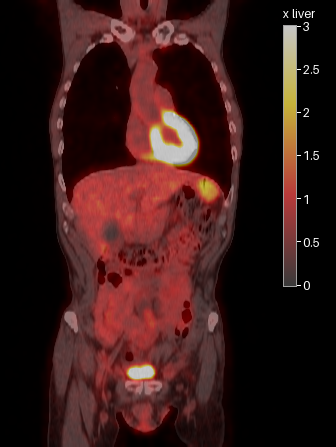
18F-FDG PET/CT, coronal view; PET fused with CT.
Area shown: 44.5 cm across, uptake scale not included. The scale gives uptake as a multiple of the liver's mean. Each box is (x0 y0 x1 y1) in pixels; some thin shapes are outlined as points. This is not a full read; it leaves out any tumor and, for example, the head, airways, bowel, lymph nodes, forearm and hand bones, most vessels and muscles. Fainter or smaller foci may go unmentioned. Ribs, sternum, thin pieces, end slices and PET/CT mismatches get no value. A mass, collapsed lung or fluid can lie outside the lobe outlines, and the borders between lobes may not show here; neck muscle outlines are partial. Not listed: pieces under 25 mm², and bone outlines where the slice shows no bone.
The plane lies in the middle of the trunk.
The urinary bladder is at (135 372 152 377). Gallbladder (106 225 126 249): mean uptake 0.5 times the liver's. The liver is at (73 166 197 258), mean uptake on this slice 1.0 times the whole liver's mean. Left lower lobe (177 138 232 196): mean uptake 0.3 times the liver's. Right lower lobe, (63 141 134 199), mean uptake 0.2 times the liver's. Right middle lobe (63 103 129 149): mean uptake 0.2 times the liver's. Left upper lobe (154 44 229 146): mean uptake 0.2 times the liver's. Right upper lobe, (67 44 129 105), mean uptake 0.2 times the liver's. Pancreas (136 206 167 240): mean uptake 0.8 times the liver's. The stomach is at (186 178 217 199), mean uptake 1.7 times the liver's. The myocardium is at outline 165,116 172,116 173,119 180,119 181,122 186,122 193,131 197,141 197,149 191,158 184,158 183,162 166,162 165,158 157,158 154,152 154,134 156,134 159,149 166,156 186,156 189,150 192,149 192,141 188,131 184,130 180,124 169,124 168,121 165,121, peak over 3 x liver, where the scale ends. The right atrium is at (123 109 152 158), mean uptake 0.8 times the liver's. Left ventricle, (154 119 191 155), mean uptake 2.9 times the liver's. Aorta (130 63 160 124): mean uptake 0.7 times the liver's. The right external iliac or femoral artery is at (97 363 104 383). Pulmonary artery (154 88 172 112): mean uptake 0.8 times the liver's. The left iliopsoas is at (200 341 203 358). The right iliopsoas is at (78 338 93 374). Left pubic bone near the pubic tubercle, (144 381 161 393), mean uptake 0.6 times the liver's. The left ilium is at (208 313 217 330). The right pubic bone near the pubic tubercle is at (125 381 142 393), mean uptake 0.6 times the liver's. Right ilium, (64 313 77 330), mean uptake 0.3 times the liver's. Left clavicle, (154 22 172 43), mean uptake 0.3 times the liver's. The right clavicle is at (111 19 132 43), mean uptake 0.5 times the liver's. The right ribs are at (100 34 112 43) and (86 44 93 52) and (74 63 79 71) and (65 81 69 90) and (60 100 65 108) and (57 119 62 127) and (59 141 63 155) and (59 175 64 190) and (63 203 67 215). The left ribs are at (175 34 187 43) and (196 44 202 52) and (211 63 216 71) and (220 81 225 90) and (225 103 230 112) and (229 122 235 133) and (231 147 236 162) and (225 188 232 205).
On PET there is increased uptake at (127 366 153 377), in or next to the urinary bladder (peak over 3 x liver, where the scale ends).